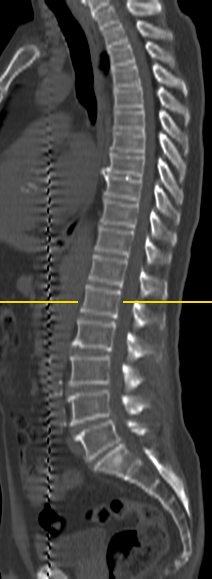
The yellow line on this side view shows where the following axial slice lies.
Level: L1.
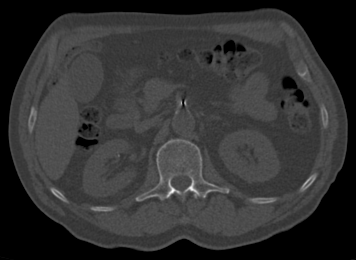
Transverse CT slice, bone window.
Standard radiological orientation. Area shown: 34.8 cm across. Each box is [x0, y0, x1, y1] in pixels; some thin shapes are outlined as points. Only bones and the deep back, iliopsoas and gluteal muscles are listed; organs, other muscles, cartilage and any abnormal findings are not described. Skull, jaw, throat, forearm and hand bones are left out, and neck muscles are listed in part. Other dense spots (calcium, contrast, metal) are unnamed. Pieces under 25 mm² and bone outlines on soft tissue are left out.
| Structure | Location |
|---|---|
| L1 | [136, 139, 228, 201] |
| left paraspinal muscles | [191, 195, 264, 232] |
| right paraspinal muscles | [102, 202, 178, 232] |
| left psoas muscle | [208, 164, 216, 177] |
| right psoas muscle | [146, 165, 155, 181] |
| right ribs | [29, 105, 36, 130] and [51, 187, 67, 201] and [91, 207, 111, 211] |
| left ribs | [299, 68, 308, 80] and [320, 104, 327, 126] and [300, 173, 316, 191] and [251, 198, 278, 203] |